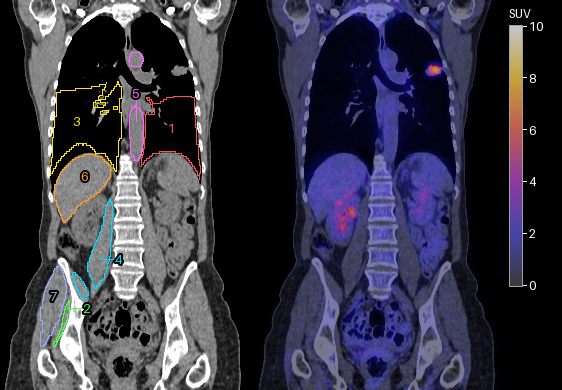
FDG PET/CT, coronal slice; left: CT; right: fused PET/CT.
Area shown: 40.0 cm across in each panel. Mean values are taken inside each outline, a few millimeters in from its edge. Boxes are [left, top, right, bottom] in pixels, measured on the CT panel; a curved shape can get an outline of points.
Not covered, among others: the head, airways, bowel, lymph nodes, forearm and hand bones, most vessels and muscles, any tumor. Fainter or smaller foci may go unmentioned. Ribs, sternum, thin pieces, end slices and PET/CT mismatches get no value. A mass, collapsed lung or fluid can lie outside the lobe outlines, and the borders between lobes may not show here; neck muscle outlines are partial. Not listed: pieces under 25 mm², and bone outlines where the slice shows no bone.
The plane lies in the middle of the trunk.
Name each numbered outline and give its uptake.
1: left lower lobe, SUVmean 0.5, well below the liver
2: right gluteus minimus
3: right lower lobe, SUVmean 0.4, well below the liver
4: right iliopsoas, SUVmean 0.7
5: aorta, SUVmean 1.7, below the liver
6: liver, SUVmean 2.1
7: right gluteus medius, SUVmean 0.6
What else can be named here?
Left adrenal gland: [147, 171, 151, 179]
Right adrenal gland: [107, 180, 109, 186]
Left kidney: [155, 189, 181, 224]; SUVmean 2.5, above the liver
Right kidney: [70, 193, 105, 245]; SUVmean 2.5, above the liver
Left upper lobe: [131, 13, 193, 102]; SUVmean 0.4, well below the liver
Right upper lobe: [56, 17, 124, 91]; SUVmean 0.4, well below the liver
Spleen: [155, 154, 198, 194]; SUVmean 1.9, similar to the liver
Left atrium: [127, 101, 130, 104]
Left iliac vein: [138, 285, 158, 312]; SUVmean 1.1, below the liver
Right iliac vein: [101, 291, 105, 297]
Pulmonary artery: [136, 71, 149, 83]; SUVmean 1.6, below the liver
Left gluteus maximus: [208, 324, 214, 350]
Right gluteus maximus: [35, 319, 41, 342]
Left gluteus medius: [183, 272, 210, 353]; SUVmean 0.7
Left gluteus minimus: outline 181,304 182,314 184,315 189,335 194,343 195,350 193,351 189,348 180,320 180,309 178,307
Left psoas: [141, 193, 163, 290]; SUVmean 0.6
Left iliopsoas: [162, 277, 180, 305]; SUVmean 0.6
Left ilium, acetabulum and ischium: outline 191,261 196,262 196,267 184,281 177,296 177,316 184,334 186,350 179,356 177,363 171,367 170,374 163,382 166,389 153,389 155,382 160,380 163,370 164,347 166,346 167,336 164,309 174,299 183,280 185,268; SUVmean 0.8
Right ilium, acetabulum and ischium: outline 59,257 63,257 67,262 72,284 84,304 84,314 79,324 79,340 83,372 91,384 90,389 81,389 79,387 81,379 60,346 61,337 70,316 72,292 70,291 66,274 57,261; SUVmean 0.9
Sacrum: [117, 292, 133, 299]
Left clavicle: [167, 7, 173, 14]
Right clavicle: [77, 9, 83, 16]
Left femur: [186, 354, 209, 387] and [175, 347, 186, 357]; SUVmean 0.3
Right femur: [37, 349, 56, 378] and [60, 343, 63, 353]; SUVmean 0.3
Left humerus: [194, 0, 220, 20]; SUVmean 0.4
Right humerus: [29, 0, 55, 21]; SUVmean 0.4
Left scapula: [198, 19, 207, 23] and [183, 2, 189, 8]
Right scapula: [39, 17, 55, 35] and [62, 4, 67, 12]; SUVmean 1.0
Vertebrae (parts of 10 levels): [140, 0, 144, 1] and [113, 4, 133, 20] and [117, 21, 128, 27] and [119, 154, 129, 158] and [117, 161, 137, 179] and [115, 182, 139, 198] and [114, 202, 141, 220] and [114, 225, 142, 243] and [113, 247, 143, 267] and [110, 270, 142, 290]; SUVmean 1.7
Right ribs: [83, 7, 110, 23] and [65, 36, 71, 44] and [58, 62, 60, 70] and [54, 81, 56, 87] and [51, 96, 55, 104] and [50, 111, 53, 119] and [48, 127, 52, 136] and [48, 144, 51, 155] and [47, 167, 49, 177] and [49, 191, 52, 200]
Left ribs: [134, 6, 138, 10] and [160, 19, 170, 27] and [178, 39, 184, 48] and [188, 60, 192, 66] and [193, 77, 196, 83] and [195, 92, 198, 98] and [195, 107, 198, 113] and [197, 122, 200, 132] and [199, 141, 201, 151] and [201, 161, 204, 171] and [200, 186, 203, 198]
Increased uptake in or close to the right kidney lies at [83, 201, 86, 205] and [84, 206, 101, 230]; highest among them: peak SUV 6.2 in this picture.
There is a focus of increased uptake in the left lung field, in or next to the left upper lobe (peak SUV 7.3 in this picture), at [173, 64, 187, 76].